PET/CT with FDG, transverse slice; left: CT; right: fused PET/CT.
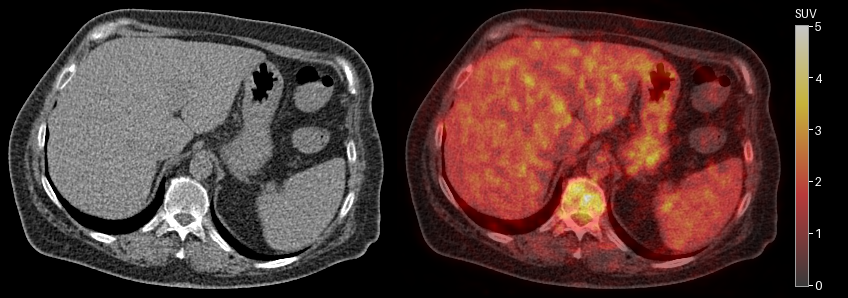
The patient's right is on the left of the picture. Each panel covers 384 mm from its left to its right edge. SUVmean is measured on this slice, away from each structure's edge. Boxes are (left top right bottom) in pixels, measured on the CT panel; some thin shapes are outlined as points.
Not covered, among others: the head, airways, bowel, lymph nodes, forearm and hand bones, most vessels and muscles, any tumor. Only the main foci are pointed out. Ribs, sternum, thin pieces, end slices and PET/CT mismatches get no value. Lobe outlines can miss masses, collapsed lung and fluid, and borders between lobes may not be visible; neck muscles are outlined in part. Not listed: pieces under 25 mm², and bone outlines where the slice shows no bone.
Level of the lung bases and upper abdomen.
| Structure | Location | Uptake |
|---|---|---|
| liver | (47 38 265 218) | mean SUV 2.0 |
| lower lobe of the left lung | outline 212,210 212,214 215,216 215,218 217,219 218,221 218,223 220,224 220,225 222,227 223,227 223,229 225,230 225,231 227,233 228,233 228,234 230,236 231,236 231,237 233,239 234,239 236,243 240,244 240,245 242,247 243,247 244,249 248,250 248,251 249,252 251,252 253,255 258,255 259,256 265,256 265,258 261,258 260,257 249,257 248,255 242,254 241,252 239,252 238,250 236,249 234,246 232,245 231,243 227,242 226,239 222,237 221,233 219,232 218,227 216,226 216,224 215,223 215,219 213,218 213,215 212,214 | - |
| lower lobe of the right lung | outline 162,181 160,205 145,223 132,231 102,232 82,225 59,200 60,196 85,216 102,221 124,221 134,218 155,202 | - |
| spleen | (258 158 345 251) | mean SUV 1.9, similar to the liver |
| stomach with its contents | (222 59 283 177) | mean SUV 2.1, similar to the liver |
| aorta | (189 155 212 178) | mean SUV 1.6, below the liver |
| IVC | (155 142 175 158) | mean SUV 1.1, below the liver |
| left paraspinal muscles | (187 239 238 271) | mean SUV 0.8 |
| right paraspinal muscles | (119 235 175 262) | mean SUV 0.9 |
| vertebra | (156 176 208 240) | mean SUV 3.2 |
| right ribs | (58 64 74 86) and (39 124 44 145) and (42 176 58 203) and (142 214 163 231) and (90 232 114 242) | - |
| left ribs | (347 141 355 160) and (341 192 354 214) and (212 232 231 251) and (258 256 297 266) | - |